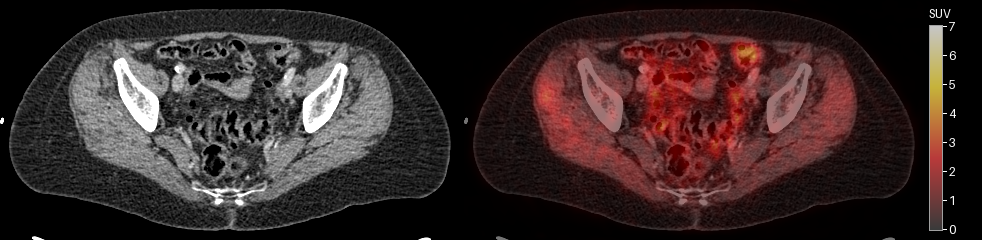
FDG PET/CT, axial slice; CT on the left, PET fused with CT on the right.
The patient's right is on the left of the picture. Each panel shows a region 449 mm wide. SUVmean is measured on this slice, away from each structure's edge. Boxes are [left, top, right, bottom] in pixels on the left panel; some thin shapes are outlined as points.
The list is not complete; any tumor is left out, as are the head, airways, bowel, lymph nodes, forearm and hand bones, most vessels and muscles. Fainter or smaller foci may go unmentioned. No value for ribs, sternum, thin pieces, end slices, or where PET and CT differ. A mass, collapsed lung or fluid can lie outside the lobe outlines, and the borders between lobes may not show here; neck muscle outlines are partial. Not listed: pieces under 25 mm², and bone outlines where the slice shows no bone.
The slice passes through the pelvis.
Left external iliac artery at [284, 67, 295, 85]. Right external iliac artery at [174, 64, 184, 73]. Left external iliac vein at [284, 84, 292, 97]. Right external iliac vein: [171, 74, 184, 91]. Left gluteus maximus outline 348,138 367,141 363,156 328,168 287,193 274,193 273,184 297,161 319,147: mean SUV 1.0. Right gluteus maximus, outline 85,131 116,135 149,147 186,178 195,196 179,196 146,174 97,156 83,140, mean SUV 1.4. Left gluteus medius [317, 66, 389, 142]: mean SUV 1.4. Right gluteus medius, [73, 64, 139, 139], mean SUV 1.9. Left gluteus minimus, outline 356,64 364,64 366,73 361,78 352,103 335,122 331,122 347,88 351,67, mean SUV 0.8. Right gluteus minimus, outline 100,60 109,64 116,93 133,122 114,110 108,102 97,66, mean SUV 0.9. Left iliopsoas muscle outline 339,49 346,51 346,57 336,63 312,91 302,94 294,90 296,75 304,74: mean SUV 0.8. Right iliopsoas muscle, outline 117,46 163,72 166,75 164,90 159,93 148,90 134,76 128,64 116,56 114,49, mean SUV 0.9. Left iliac bone, [304, 63, 346, 131], mean SUV 0.9. Right iliac bone [114, 58, 158, 131]: mean SUV 1.1. The sacrum is at outline 193,183 198,183 205,189 219,189 223,186 226,189 249,191 262,183 266,184 266,187 264,190 244,194 239,198 243,201 239,205 232,191 225,191 221,200 216,203 212,194 194,190.